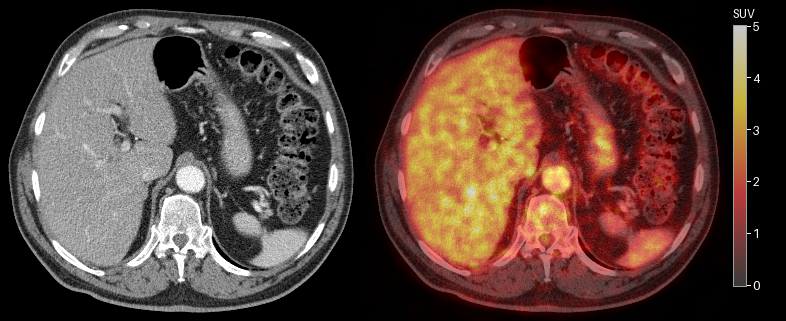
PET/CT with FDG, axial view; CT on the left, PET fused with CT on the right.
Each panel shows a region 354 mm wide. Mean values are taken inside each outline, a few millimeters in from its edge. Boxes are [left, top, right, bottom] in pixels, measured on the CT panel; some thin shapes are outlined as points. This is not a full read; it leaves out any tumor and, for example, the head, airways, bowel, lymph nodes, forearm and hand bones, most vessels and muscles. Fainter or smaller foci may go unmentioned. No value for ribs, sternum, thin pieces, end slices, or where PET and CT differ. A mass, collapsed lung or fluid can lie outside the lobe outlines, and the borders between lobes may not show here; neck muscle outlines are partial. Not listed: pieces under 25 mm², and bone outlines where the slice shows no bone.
Abdominal level.
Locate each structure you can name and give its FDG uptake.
| Structure | Location | Uptake |
|---|---|---|
| left adrenal gland | [215, 189, 222, 207] | - |
| liver | [37, 37, 177, 264] | SUVmean 2.9 |
| spleen | [232, 212, 308, 267] | SUVmean 2.2, below the liver |
| stomach | outline 165,35 188,35 200,41 208,62 220,75 244,115 253,151 250,173 244,177 231,179 221,165 221,123 206,86 194,79 180,90 165,90 152,57 158,38 | SUVmean 1.2; in or next to it: peak SUV 4.5 in this picture |
| aorta | [177, 166, 205, 193] | SUVmean 3.0, similar to the liver |
| inferior vena cava | [141, 165, 162, 181] | SUVmean 2.8, similar to the liver |
| portal and splenic vein | [106, 105, 124, 121] and [120, 134, 131, 151] and [252, 202, 262, 213] | - |
| left deep back muscles | [186, 257, 244, 294] | SUVmean 0.8 |
| right deep back muscles | [118, 257, 174, 291] | SUVmean 0.8 |
| vertebrae (parts of two levels) | [155, 195, 205, 256] and [174, 254, 185, 274] | SUVmean 2.5 |
| right ribs | [58, 61, 71, 74] and [35, 114, 43, 134] and [32, 172, 39, 201] and outline 153,227 158,235 156,245 141,262 133,265 128,264 148,244 and [54, 242, 103, 274] | - |
| left ribs | [326, 112, 333, 133] and [329, 166, 336, 190] and [297, 225, 322, 257] and outline 209,229 212,248 228,263 247,271 247,274 226,270 215,261 204,245 204,237 | - |